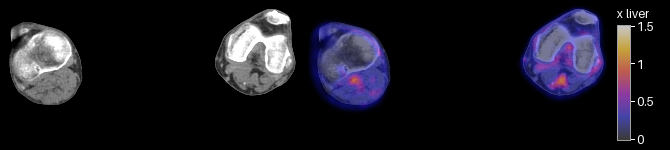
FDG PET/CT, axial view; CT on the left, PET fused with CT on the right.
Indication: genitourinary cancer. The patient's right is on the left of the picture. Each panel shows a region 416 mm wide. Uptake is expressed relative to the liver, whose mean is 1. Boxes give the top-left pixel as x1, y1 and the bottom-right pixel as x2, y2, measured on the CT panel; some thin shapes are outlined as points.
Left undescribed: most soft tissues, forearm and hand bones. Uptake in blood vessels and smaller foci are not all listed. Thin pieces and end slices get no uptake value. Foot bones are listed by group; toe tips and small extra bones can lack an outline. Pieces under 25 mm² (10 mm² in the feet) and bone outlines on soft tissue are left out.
At or near the knees.
| Structure | Location | Uptake |
|---|---|---|
| left femur | x1=227 y1=24 x2=290 y2=73 | mean uptake 0.1 times the liver's |
| left patella | x1=265 y1=10 x2=288 y2=24 | mean uptake 0.1 times the liver's |
| right tibia | x1=13 y1=31 x2=70 y2=80 | mean uptake 0.1 times the liver's |